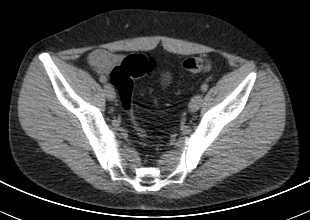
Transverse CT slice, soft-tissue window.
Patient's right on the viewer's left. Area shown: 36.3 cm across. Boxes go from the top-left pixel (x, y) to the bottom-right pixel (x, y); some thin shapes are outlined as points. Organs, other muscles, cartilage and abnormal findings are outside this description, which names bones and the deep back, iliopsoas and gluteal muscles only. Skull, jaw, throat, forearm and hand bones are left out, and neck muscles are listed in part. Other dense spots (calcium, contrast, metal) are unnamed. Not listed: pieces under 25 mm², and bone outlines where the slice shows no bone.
Pelvic level.
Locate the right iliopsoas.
At (59, 63) to (103, 107).
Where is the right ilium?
Outline (42, 53) (48, 54) (70, 88) (99, 111) (108, 130) (111, 146) (105, 164) (102, 165) (98, 160) (79, 118) (58, 98) (39, 58).
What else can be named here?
Right gluteus medius: (19, 75) to (86, 145)
Sacrum: outline (109, 133) (113, 136) (121, 169) (129, 179) (136, 176) (137, 169) (155, 168) (159, 178) (164, 180) (178, 167) (183, 154) (186, 172) (181, 182) (170, 182) (156, 190) (137, 190) (124, 179) (113, 179) (108, 169) (112, 150)
Left ilium: outline (251, 73) (255, 74) (255, 79) (242, 109) (221, 127) (201, 153) (196, 165) (188, 170) (186, 154) (189, 142) (203, 116) (226, 99)
Right gluteus maximus: outline (49, 139) (79, 151) (98, 164) (106, 173) (110, 186) (103, 189) (94, 185) (45, 151) (40, 142)
Left gluteus maximus: (184, 147) to (264, 193)
Left iliopsoas: (202, 65) to (251, 109)
Left gluteus minimus: outline (260, 78) (266, 79) (268, 84) (257, 109) (241, 125) (227, 129) (227, 123) (245, 107) (255, 82)
Left gluteus medius: (217, 82) to (282, 148)
Right gluteus minimus: outline (38, 65) (41, 66) (54, 95) (77, 119) (77, 126) (55, 114) (44, 101) (35, 77)